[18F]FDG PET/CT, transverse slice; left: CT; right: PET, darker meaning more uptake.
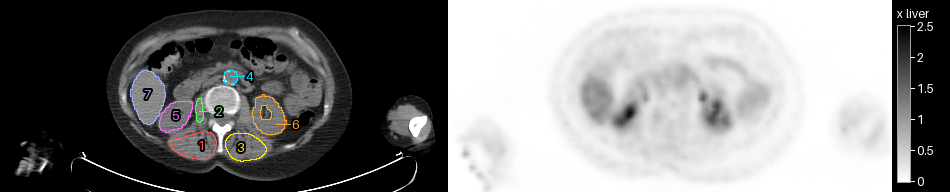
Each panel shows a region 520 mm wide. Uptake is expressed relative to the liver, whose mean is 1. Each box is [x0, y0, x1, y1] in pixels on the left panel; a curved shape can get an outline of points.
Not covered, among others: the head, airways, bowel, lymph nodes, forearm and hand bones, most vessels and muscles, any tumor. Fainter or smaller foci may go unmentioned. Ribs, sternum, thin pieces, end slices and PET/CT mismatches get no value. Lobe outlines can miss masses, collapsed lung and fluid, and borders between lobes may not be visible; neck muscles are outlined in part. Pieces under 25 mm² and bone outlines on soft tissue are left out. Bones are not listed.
Abdominal level.
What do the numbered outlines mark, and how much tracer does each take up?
1: right paraspinal muscles, about 0.4 x liver
2: right psoas muscle
3: left paraspinal muscles, about 0.3 x liver
4: aorta
5: right kidney, about 1.4 x liver
6: left kidney, about 1.1 x liver
7: liver, here 1.0 times the whole liver's mean
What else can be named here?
Pancreas: [193, 75, 202, 80]
IVC: [202, 78, 214, 86]
Left psoas muscle: [240, 100, 251, 124]
Increased uptake in or close to the right kidney lies at [178, 109, 184, 117]; up to 2.4 x liver.